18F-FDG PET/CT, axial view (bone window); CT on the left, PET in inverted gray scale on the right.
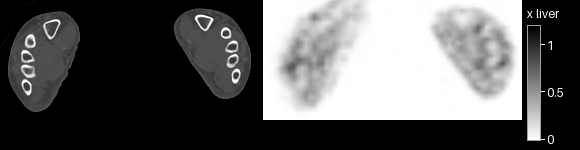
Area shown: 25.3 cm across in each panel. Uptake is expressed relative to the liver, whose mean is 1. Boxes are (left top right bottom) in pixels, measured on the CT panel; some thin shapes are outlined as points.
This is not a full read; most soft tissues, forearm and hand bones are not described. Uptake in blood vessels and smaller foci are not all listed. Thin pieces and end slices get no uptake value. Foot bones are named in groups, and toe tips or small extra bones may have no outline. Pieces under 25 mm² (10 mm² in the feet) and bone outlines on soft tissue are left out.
The slice passes through the ankles or feet.
| Structure | Location | Uptake |
|---|---|---|
| left metatarsal bones | (218 27 241 83) and (194 14 213 30) | mean uptake 0.3 times the liver's |
| right metatarsal bones | (20 33 36 95) and (42 19 61 40) | mean uptake 0.4 times the liver's |